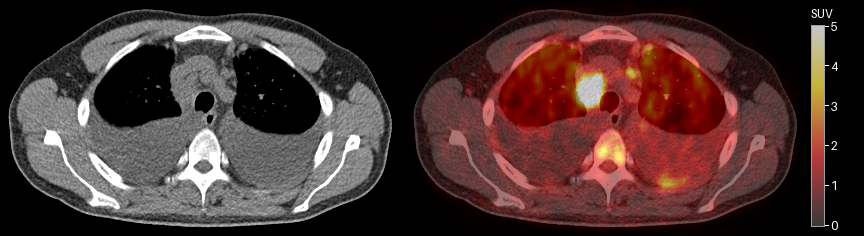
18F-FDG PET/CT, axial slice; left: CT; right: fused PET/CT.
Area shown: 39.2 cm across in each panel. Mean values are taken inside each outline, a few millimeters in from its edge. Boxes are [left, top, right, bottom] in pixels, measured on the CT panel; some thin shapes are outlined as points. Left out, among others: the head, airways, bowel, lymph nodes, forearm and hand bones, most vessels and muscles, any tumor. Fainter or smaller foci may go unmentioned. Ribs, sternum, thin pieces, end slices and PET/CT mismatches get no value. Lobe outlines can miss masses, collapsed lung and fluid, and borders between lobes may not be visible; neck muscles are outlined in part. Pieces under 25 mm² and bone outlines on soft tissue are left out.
Thoracic level.
| Structure | Location | Uptake |
|---|---|---|
| right upper lobe | [96, 65, 176, 130] | SUVmean 1.6 |
| left deep back muscles | [208, 182, 239, 207] | SUVmean 0.8 |
| right deep back muscles | [165, 182, 199, 207] | SUVmean 0.7 |
| left scapula | outline 351,135 359,138 358,146 346,153 338,171 310,197 307,207 303,210 295,210 338,167 346,142 | - |
| right scapula | outline 48,130 58,135 73,170 96,190 113,198 118,207 90,203 93,196 89,187 66,164 60,148 44,141 | SUVmean 0.8 |
| sternum | [176, 25, 230, 41] | - |
| vertebra | outline 203,131 210,131 216,137 220,170 230,179 214,179 201,198 200,189 190,178 174,181 172,177 186,169 189,145 | SUVmean 2.5 |
| right ribs | [107, 43, 136, 68] and [79, 100, 89, 125] and outline 91,154 121,177 122,184 130,188 119,187 103,176 91,159 and [178, 155, 186, 167] | - |
| left ribs | [264, 43, 293, 67] and [319, 92, 330, 114] and [314, 134, 330, 167] and [222, 155, 226, 165] | - |
Focal uptake in the chest, right of the midline, at [169, 72, 200, 108]: peak above SUV 5, the top of the scale. Focal uptake in the chest, left of the midline, at [256, 178, 269, 186]: peak SUV 3.4 in this picture. A focus of increased uptake lies in the chest, right of the midline, at [168, 63, 171, 69]; peak SUV 3.1 in this picture.